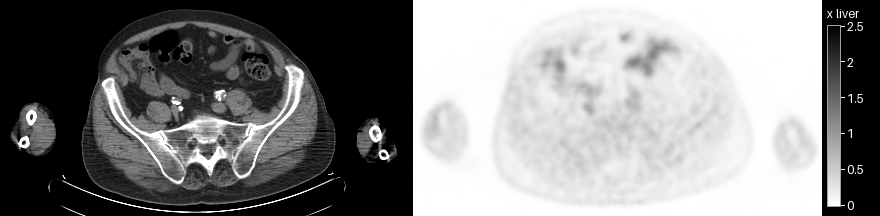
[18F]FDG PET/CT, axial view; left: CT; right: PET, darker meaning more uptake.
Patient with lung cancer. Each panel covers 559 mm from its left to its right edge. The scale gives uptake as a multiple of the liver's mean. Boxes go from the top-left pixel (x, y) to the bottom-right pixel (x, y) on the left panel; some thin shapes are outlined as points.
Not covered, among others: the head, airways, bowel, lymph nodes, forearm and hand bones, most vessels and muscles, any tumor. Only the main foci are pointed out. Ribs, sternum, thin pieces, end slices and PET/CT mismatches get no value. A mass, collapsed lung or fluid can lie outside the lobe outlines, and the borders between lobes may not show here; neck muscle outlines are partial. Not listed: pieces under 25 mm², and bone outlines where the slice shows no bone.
Pelvis.
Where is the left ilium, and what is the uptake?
Outline (291, 65) (301, 70) (303, 74) (297, 104) (287, 118) (266, 138) (250, 172) (240, 178) (233, 170) (235, 155) (248, 137) (251, 125) (259, 126) (272, 121) (285, 107) (290, 87) (290, 77) (286, 67); mean uptake 0.3 times the liver's.
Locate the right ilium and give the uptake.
Outline (108, 78) (113, 79) (115, 93) (128, 120) (142, 131) (148, 133) (161, 131) (160, 135) (164, 144) (179, 161) (184, 171) (180, 183) (175, 183) (166, 177) (141, 141) (116, 119) (102, 86); mean uptake 0.4 times the liver's.
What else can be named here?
Left iliac vein: (212, 102) to (226, 112)
Left deep back muscles: (214, 165) to (233, 185); mean uptake 0.3 times the liver's
Right iliac artery: (172, 98) to (179, 103)
Right gluteus minimus: outline (103, 96) (111, 112) (129, 135) (118, 129) (109, 119) (103, 107)
Left iliac artery: (215, 90) to (225, 99)
Left gluteus maximus: (253, 152) to (302, 181); mean uptake 0.2 times the liver's
Right gluteus medius: (93, 109) to (151, 163); mean uptake 0.3 times the liver's
Right iliac vein: (171, 105) to (178, 115)
Right iliopsoas: (122, 102) to (169, 131); mean uptake 0.3 times the liver's
Left iliopsoas: outline (285, 83) (288, 90) (282, 110) (274, 118) (265, 122) (254, 122) (250, 120) (248, 114) (234, 112) (225, 101) (230, 92) (237, 90) (249, 98) (251, 113) (266, 112) (281, 99); mean uptake 0.3 times the liver's
Left gluteus medius: (260, 90) to (315, 159); mean uptake 0.3 times the liver's
Right gluteus maximus: (112, 160) to (166, 190); mean uptake 0.3 times the liver's
Sacrum: (162, 116) to (250, 174); mean uptake 0.5 times the liver's
Right deep back muscles: (186, 168) to (204, 188); mean uptake 0.3 times the liver's